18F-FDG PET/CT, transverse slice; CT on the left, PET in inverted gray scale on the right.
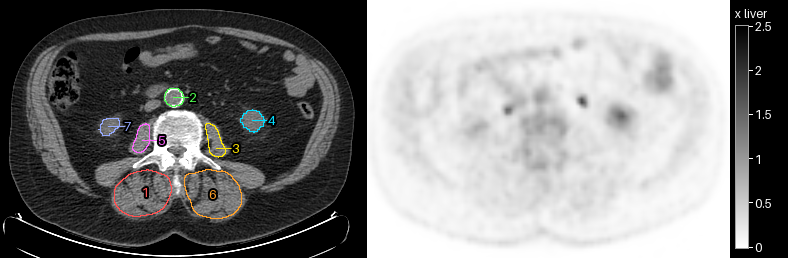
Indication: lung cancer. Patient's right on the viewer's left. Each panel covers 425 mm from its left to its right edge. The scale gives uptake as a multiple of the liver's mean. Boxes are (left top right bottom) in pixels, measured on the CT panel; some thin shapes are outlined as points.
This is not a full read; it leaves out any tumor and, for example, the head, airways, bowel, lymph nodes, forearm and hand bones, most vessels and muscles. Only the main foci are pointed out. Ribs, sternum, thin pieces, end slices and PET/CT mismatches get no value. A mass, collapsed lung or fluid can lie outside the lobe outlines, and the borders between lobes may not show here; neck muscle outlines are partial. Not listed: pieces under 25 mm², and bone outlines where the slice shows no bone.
Abdominal level.
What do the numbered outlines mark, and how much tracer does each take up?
1: right paraspinal muscles, about 0.3 x liver
2: aorta, about 0.9 x liver
3: left psoas muscle, about 0.3 x liver
4: left kidney, about 1.1 x liver
5: right psoas muscle, about 0.4 x liver
6: left paraspinal muscles, about 0.3 x liver
7: right kidney
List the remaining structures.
IVC: (144 100 160 110)
Vertebrae (parts of two levels): (133 111 219 170) and (165 158 173 166) and (179 158 188 167); about 0.7 x liver